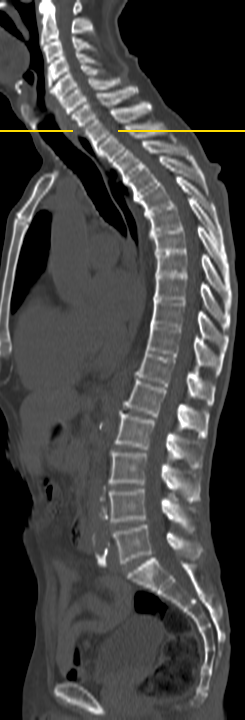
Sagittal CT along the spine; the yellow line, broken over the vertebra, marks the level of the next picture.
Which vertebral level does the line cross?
The line crosses the T1 vertebral body.
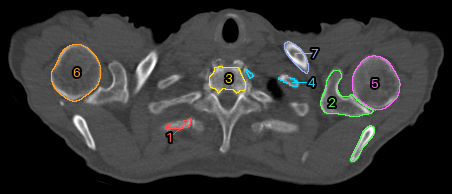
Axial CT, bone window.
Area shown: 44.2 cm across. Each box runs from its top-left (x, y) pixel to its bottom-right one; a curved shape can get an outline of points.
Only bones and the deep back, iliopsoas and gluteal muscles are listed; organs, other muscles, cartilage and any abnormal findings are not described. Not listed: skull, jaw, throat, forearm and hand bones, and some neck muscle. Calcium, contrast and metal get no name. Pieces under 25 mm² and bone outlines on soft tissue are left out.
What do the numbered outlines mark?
1: right 3rd rib
2: left scapula
3: T1 vertebra
4: left 1st rib
5: left humerus
6: right humerus
7: left clavicle
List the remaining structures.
Part of T2: outline (244, 91) (260, 109) (243, 113) (234, 122) (228, 148) (221, 151) (223, 127) (217, 115) (204, 109) (201, 111) (194, 104) (209, 94) (216, 94) (220, 105) (230, 109)
Part of T3: (252, 123) to (262, 131) and (192, 120) to (200, 128)
Left 2nd rib: (248, 84) to (272, 106) and (291, 103) to (308, 116)
Left 3rd rib: (263, 120) to (296, 131)
Right 1st rib: (158, 75) to (180, 88)
Right 2nd rib: outline (204, 88) (202, 96) (191, 103) (172, 103) (159, 113) (149, 109) (151, 103) (173, 100) (202, 91)
Right clavicle: (133, 50) to (157, 93)
Right scapula: (81, 62) to (129, 105) and (72, 114) to (95, 149)
Left deep back muscles: (232, 118) to (259, 150)
Right deep back muscles: (191, 114) to (220, 148)